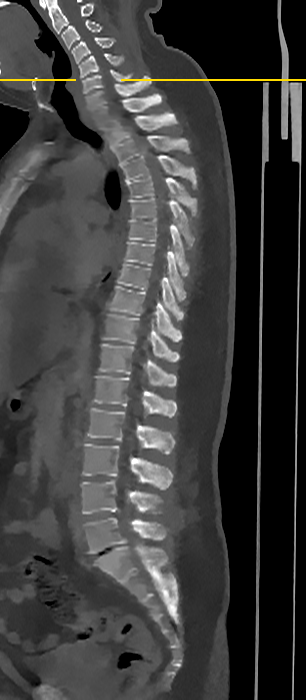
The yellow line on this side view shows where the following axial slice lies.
The slice is at C6.
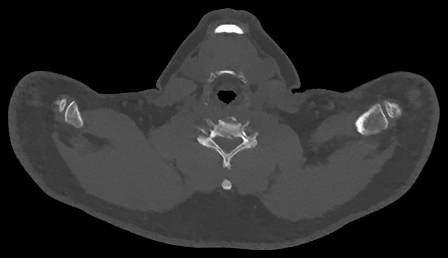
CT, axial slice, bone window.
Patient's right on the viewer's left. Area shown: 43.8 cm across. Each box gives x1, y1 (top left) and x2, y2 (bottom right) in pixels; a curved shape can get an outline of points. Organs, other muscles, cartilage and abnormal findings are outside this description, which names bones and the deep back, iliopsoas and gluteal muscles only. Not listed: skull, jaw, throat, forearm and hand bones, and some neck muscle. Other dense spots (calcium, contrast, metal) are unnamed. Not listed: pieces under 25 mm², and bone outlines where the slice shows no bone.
C6 vertebra: outline 205,119 215,126 223,119 233,119 244,126 251,119 253,121 244,132 248,136 251,132 260,132 253,138 257,141 256,146 237,152 229,160 229,155 245,139 220,137 214,134 211,126 203,131 and x1=200 y1=142 x2=221 y2=152. Part of C7 at x1=222 y1=176 x2=231 y2=189 and x1=197 y1=135 x2=211 y2=143. Left clavicle: x1=349 y1=104 x2=388 y2=134. Right clavicle at x1=63 y1=99 x2=90 y2=128. Left scapula: x1=384 y1=95 x2=413 y2=123. The right scapula is at x1=42 y1=90 x2=67 y2=115. Left deep back muscles (part): x1=233 y1=151 x2=266 y2=189. The right deep back muscles (part) are at x1=185 y1=151 x2=216 y2=184.